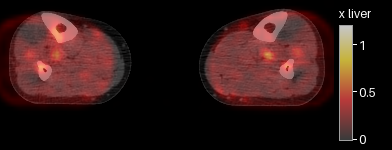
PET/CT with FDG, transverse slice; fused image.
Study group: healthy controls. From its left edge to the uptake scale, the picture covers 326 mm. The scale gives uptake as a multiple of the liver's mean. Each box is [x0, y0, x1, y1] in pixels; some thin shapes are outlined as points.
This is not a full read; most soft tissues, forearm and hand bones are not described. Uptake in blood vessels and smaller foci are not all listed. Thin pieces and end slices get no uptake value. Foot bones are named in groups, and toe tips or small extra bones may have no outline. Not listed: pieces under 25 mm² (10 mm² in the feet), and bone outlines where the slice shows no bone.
The slice passes through the lower legs.
On this slice:
Left fibula: [279, 59, 293, 78]
Right fibula: [37, 61, 51, 80]
Left tibia: [253, 11, 287, 42]; mean uptake 0.3 times the liver's
Right tibia: [42, 12, 77, 42]; mean uptake 0.4 times the liver's